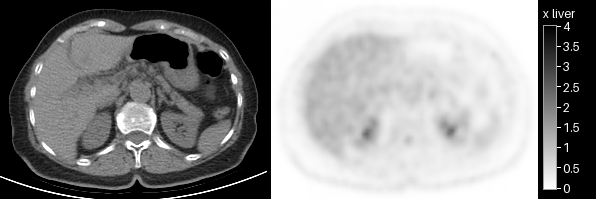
18F-FDG PET/CT, axial view; left: CT; right: PET, darker meaning more uptake.
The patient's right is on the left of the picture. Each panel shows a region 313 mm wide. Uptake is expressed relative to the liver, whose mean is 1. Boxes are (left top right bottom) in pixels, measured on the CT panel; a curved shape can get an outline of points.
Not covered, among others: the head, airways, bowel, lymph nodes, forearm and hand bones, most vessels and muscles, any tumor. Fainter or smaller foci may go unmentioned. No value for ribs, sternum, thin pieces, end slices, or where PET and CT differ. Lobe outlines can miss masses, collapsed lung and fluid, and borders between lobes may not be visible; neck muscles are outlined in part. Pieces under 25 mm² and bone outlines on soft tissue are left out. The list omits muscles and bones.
Abdomen.
Left adrenal gland at (158 92 169 105). Left kidney (160 112 198 147): mean uptake 1.1 times the liver's. Right kidney, (82 112 111 148), mean uptake 1.5 times the liver's. Liver (35 33 135 159): here 1.0 times the whole liver's mean. Pancreas: outline 172,91 180,94 188,103 199,108 203,114 201,118 197,120 181,109 170,96. The spleen is at (197 121 230 152), mean uptake 0.7 times the liver's. Stomach (126 33 198 90): mean uptake 0.3 times the liver's. Aorta, (129 80 150 101), mean uptake 0.8 times the liver's. Inferior vena cava, (96 87 118 106), mean uptake 0.8 times the liver's.
On PET there is increased uptake at (177 129 182 133), in or next to the left kidney (peak uptake 2.3 times the liver's mean). On PET there is increased uptake at (93 130 97 136), in or next to the right kidney (peak uptake 2.3 times the liver's mean).